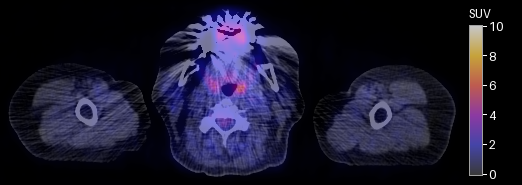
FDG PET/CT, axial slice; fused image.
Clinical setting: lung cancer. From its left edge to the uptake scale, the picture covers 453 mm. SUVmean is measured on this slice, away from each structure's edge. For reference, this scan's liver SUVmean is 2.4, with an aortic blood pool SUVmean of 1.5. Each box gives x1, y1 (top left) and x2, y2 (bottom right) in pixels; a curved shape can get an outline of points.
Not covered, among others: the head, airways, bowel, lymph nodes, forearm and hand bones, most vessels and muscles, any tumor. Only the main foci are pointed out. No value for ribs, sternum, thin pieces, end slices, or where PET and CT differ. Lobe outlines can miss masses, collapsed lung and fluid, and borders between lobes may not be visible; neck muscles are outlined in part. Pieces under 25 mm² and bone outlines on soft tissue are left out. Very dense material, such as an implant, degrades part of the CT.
Level of the upper cervical spine.
Left humerus x1=369 y1=101 x2=391 y2=129: SUVmean about 0.7. The right humerus is at x1=76 y1=98 x2=97 y2=125, SUVmean about 0.8. Cervical vertebrae (parts of two levels): x1=222 y1=99 x2=230 y2=104 and outline 217,104 222,108 234,105 244,110 239,116 245,117 248,122 247,129 235,129 228,134 225,146 222,134 213,126 205,132 200,129 203,117 211,117 214,113 211,108.
There is a focus of increased uptake at the level of the upper neck, left of the midline, in front of the spine (peak SUV 5.4 in this picture), at x1=232 y1=81 x2=246 y2=94. A focus of increased uptake lies at the level of the upper neck, right of the midline, in front of the spine, at x1=208 y1=78 x2=219 y2=91; peak SUV 4.6 in this picture. A focus of increased uptake lies at the level of the upper neck, over 4 cm in front of the spine, near the midline, at x1=217 y1=25 x2=245 y2=43; peak SUV 4.5 in this picture. Focal uptake at the level of the upper neck, near the midline, in front of the spine, at x1=224 y1=76 x2=232 y2=80: peak SUV 3.7 in this picture.